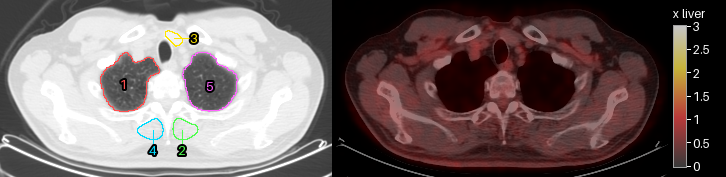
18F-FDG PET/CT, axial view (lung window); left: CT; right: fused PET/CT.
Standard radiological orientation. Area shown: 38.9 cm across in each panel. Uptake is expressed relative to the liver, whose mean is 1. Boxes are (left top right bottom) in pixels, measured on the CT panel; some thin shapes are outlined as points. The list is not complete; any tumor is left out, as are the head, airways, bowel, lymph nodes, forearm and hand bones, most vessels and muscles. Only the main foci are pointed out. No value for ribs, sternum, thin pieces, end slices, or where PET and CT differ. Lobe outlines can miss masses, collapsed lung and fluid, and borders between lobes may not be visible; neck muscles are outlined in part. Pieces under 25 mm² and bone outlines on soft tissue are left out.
The slice passes through the thoracic inlet.
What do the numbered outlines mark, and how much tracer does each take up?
1: right upper lobe, mean uptake 0.2 times the liver's
2: left deep back muscles, mean uptake 0.4 times the liver's
3: left thyroid lobe
4: right deep back muscles, mean uptake 0.3 times the liver's
5: left upper lobe, mean uptake 0.2 times the liver's
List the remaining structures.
Right thyroid lobe: (160 32 164 36)
Left clavicle: (188 26 211 43)
Right clavicle: (120 26 143 42)
Left scapula: outline 285,87 289,88 292,95 279,105 276,117 266,129 266,136 270,140 268,144 257,147 254,143 257,132 249,127 228,131 242,122 261,120 269,110 273,94; mean uptake 0.4 times the liver's
Right scapula: outline 45,81 59,87 70,109 94,119 108,129 98,123 70,117 66,120 66,126 75,140 63,141 59,137 61,127 54,116 54,104 40,90; mean uptake 0.4 times the liver's
Vertebrae (parts of three levels): (157 71 176 78) and (154 81 179 97) and (171 102 180 110) and (138 103 163 124) and (162 110 177 125) and (179 111 194 121); mean uptake 0.5 times the liver's
Right ribs: (98 56 114 69) and (90 82 100 97) and (107 104 149 120)
Left ribs: (216 53 234 67) and (238 77 248 90) and (183 102 239 119)